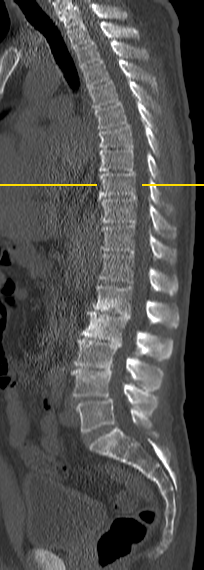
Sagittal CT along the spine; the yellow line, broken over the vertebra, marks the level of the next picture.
The slice is at T9.
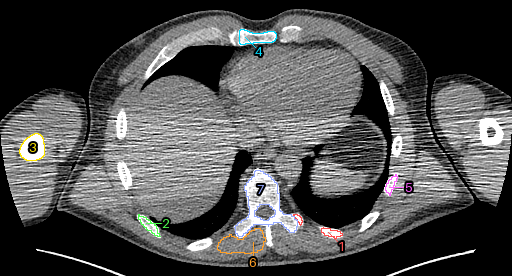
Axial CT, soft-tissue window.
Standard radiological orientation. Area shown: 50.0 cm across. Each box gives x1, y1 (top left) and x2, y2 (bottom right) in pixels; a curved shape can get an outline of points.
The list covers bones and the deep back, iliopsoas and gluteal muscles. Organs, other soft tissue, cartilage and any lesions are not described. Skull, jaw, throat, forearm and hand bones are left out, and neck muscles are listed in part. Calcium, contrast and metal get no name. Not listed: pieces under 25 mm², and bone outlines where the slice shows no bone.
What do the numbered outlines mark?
1: left rib 9
2: right rib 8
3: right humerus
4: sternum
5: left rib 7
6: right paraspinal muscles
7: T9
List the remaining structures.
Part of T8: x1=266 y1=227 x2=271 y2=244
Left rib 5: x1=380 y1=83 x2=393 y2=113
Left rib 6: x1=392 y1=136 x2=400 y2=155
Left rib 8: x1=360 y1=213 x2=377 y2=230
Right rib 5: x1=146 y1=50 x2=170 y2=76
Right rib 6: x1=117 y1=111 x2=125 y2=136
Right rib 7: x1=118 y1=163 x2=131 y2=189
Right rib 9: x1=188 y1=239 x2=212 y2=250
Left humerus: x1=479 y1=118 x2=503 y2=145
Left paraspinal muscles: x1=274 y1=227 x2=319 y2=250